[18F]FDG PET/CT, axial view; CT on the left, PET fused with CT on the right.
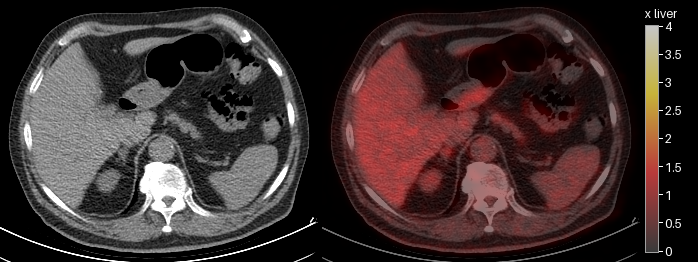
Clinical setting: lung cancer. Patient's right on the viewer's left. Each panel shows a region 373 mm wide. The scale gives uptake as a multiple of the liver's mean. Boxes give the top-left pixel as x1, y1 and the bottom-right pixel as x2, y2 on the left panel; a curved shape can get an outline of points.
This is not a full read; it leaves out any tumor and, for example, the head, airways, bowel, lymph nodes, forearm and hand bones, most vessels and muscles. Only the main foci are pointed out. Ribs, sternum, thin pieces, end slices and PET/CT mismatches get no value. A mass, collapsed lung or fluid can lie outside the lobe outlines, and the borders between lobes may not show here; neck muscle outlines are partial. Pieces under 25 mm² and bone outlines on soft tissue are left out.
The slice passes through the abdomen.
On this slice:
Right adrenal gland: x1=116 y1=148 x2=128 y2=163
Right kidney: x1=97 y1=168 x2=119 y2=192
Liver: x1=30 y1=43 x2=155 y2=207 and x1=124 y1=38 x2=166 y2=54; here 1.0 times the whole liver's mean
Right lower lobe: x1=133 y1=194 x2=136 y2=202
Pancreas: outline 172,112 186,122 192,123 200,136 194,138 188,130 181,130 174,122 166,119 166,116
Spleen: x1=210 y1=145 x2=276 y2=208; mean uptake 0.7 times the liver's
Stomach: x1=128 y1=32 x2=223 y2=107; mean uptake 0.3 times the liver's
Aorta: x1=148 y1=139 x2=174 y2=161; mean uptake 0.6 times the liver's
Inferior vena cava: x1=122 y1=134 x2=139 y2=145
Portal and splenic vein: x1=99 y1=105 x2=121 y2=116
Left deep back muscles: x1=173 y1=214 x2=220 y2=234; mean uptake 0.4 times the liver's
Right deep back muscles: x1=116 y1=214 x2=162 y2=238; mean uptake 0.5 times the liver's
Vertebrae (parts of two levels): x1=143 y1=166 x2=184 y2=206 and x1=153 y1=205 x2=182 y2=222
Right ribs: x1=30 y1=70 x2=42 y2=92 and x1=25 y1=123 x2=30 y2=148 and x1=42 y1=185 x2=79 y2=217 and x1=144 y1=196 x2=151 y2=207
Left ribs: x1=268 y1=59 x2=281 y2=75 and x1=288 y1=103 x2=293 y2=124 and x1=265 y1=167 x2=287 y2=197 and x1=184 y1=191 x2=208 y2=215